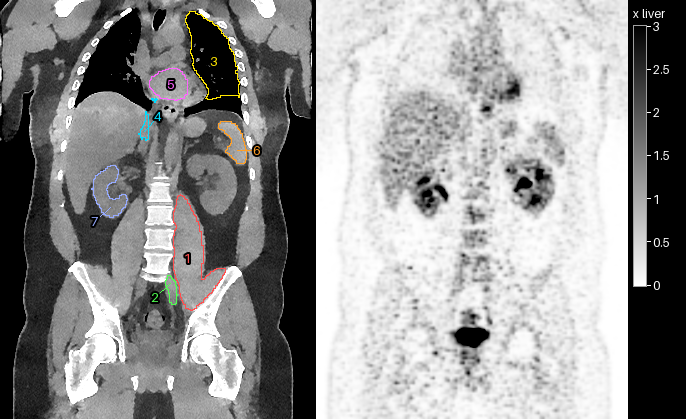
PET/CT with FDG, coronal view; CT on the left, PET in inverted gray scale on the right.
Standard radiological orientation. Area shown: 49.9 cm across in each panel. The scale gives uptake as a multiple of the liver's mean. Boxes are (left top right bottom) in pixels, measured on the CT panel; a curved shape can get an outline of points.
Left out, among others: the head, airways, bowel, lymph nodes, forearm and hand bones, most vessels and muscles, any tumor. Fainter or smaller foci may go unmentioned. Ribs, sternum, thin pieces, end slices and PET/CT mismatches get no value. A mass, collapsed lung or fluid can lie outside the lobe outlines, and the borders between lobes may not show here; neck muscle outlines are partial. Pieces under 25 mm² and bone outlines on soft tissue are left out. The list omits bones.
The plane lies in the middle of the trunk.
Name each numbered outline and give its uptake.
1: left iliopsoas, mean uptake 0.3 times the liver's
2: left iliac vein, mean uptake 0.9 times the liver's
3: left upper lobe, mean uptake 0.3 times the liver's
4: inferior vena cava
5: left atrium, mean uptake 1.1 times the liver's
6: spleen, mean uptake 1.0 times the liver's
7: right kidney, mean uptake 1.8 times the liver's
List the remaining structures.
Left adrenal gland: (184 145 189 152)
Right adrenal gland: (136 140 146 154)
Urinary bladder: (142 331 169 347); peak over 3 x liver, where the scale ends
Left kidney: (186 153 235 213); mean uptake 1.8 times the liver's
Liver: (65 91 144 213); mean uptake on this slice 1.0 times the whole liver's mean
Left lower lobe: (184 96 242 115); mean uptake 0.2 times the liver's
Right lower lobe: outline 91,84 122,85 130,89 141,88 151,105 148,108 143,107 126,95 112,89 94,90 75,104 79,85; mean uptake 0.4 times the liver's
Right middle lobe: (81 61 140 88); mean uptake 0.3 times the liver's
Right upper lobe: (89 13 139 64); mean uptake 0.2 times the liver's
Stomach: (183 115 206 137); mean uptake 1.0 times the liver's
Myocardium: (183 75 204 105); peak over 3 x liver, where the scale ends
Aorta: (154 25 183 45) and (164 131 178 168); mean uptake 0.9 times the liver's
Right iliac vein: (136 279 143 290)
Portal and splenic vein: (216 138 221 140)
Pulmonary artery: (152 46 184 67); mean uptake 1.1 times the liver's
Left gluteus medius: (229 279 254 345); mean uptake 0.3 times the liver's
Right gluteus medius: (51 275 78 359); mean uptake 0.3 times the liver's
Left gluteus minimus: (216 294 234 345); mean uptake 0.4 times the liver's
Right gluteus minimus: (70 286 92 345); mean uptake 0.2 times the liver's
Right iliopsoas: (86 200 144 309); mean uptake 0.2 times the liver's
Increased uptake in or close to the left kidney lies at (197 176 215 192), (209 194 225 208) and (210 164 233 183); highest among them: peak over 3 x liver, where the scale ends. On PET there is increased uptake at (100 175 113 187) and (102 184 131 208), in or next to the right kidney (highest among them: peak over 3 x liver, where the scale ends). The bladder's area of uptake on PET is larger than its outline on the CT.
Focal uptake in the lower chest or upper abdomen, near the midline, at (165 106 173 110): peak over 3 x liver, where the scale ends. There is a focus of increased uptake in the spine (peak uptake 2.6 times the liver's mean), at (153 211 158 219).
There is increased uptake outside the named organs at (150 371 153 374) (peak uptake 2.9 times the liver's mean). Uptake is also increased at (154 314 159 318), (147 356 150 358), (154 321 157 323) and (160 359 162 362) (highest among them: peak over 3 x liver, where the scale ends).